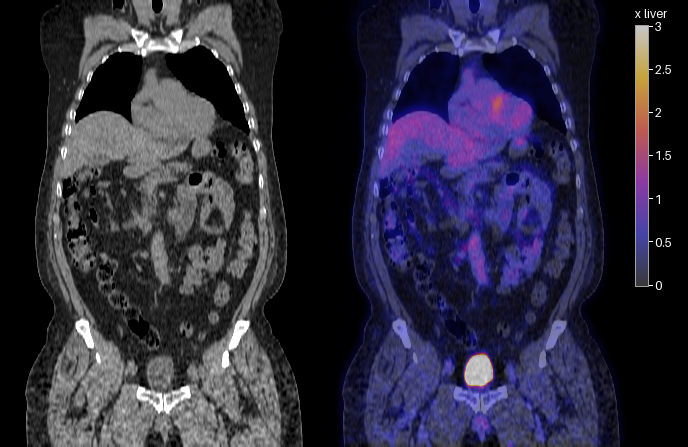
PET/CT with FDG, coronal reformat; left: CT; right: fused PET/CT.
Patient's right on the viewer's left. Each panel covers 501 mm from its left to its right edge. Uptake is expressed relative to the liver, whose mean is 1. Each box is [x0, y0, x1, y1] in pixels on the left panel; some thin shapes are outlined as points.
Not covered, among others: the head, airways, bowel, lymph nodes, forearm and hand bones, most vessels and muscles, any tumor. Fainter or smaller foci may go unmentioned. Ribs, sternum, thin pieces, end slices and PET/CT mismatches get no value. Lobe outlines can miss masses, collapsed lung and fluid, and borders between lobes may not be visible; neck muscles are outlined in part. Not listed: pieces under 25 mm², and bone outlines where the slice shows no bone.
The plane lies in the front part of the trunk.
Outlined structures:
Bladder: [147, 356, 173, 387]; peak above the display maximum of 3 x liver
Gallbladder: [85, 153, 109, 165]; about 0.7 x liver
Liver: [61, 109, 184, 177]; mean uptake on this slice 0.9 times the whole liver's mean
Lower lobe of the left lung: [230, 106, 247, 130]
Middle lobe of the right lung: [76, 91, 134, 118]; about 0.3 x liver
Upper lobe of the left lung: [167, 47, 241, 118] and [244, 119, 247, 127]; about 0.2 x liver
Upper lobe of the right lung: [86, 53, 140, 90]; about 0.2 x liver
Pancreas: outline 167,163 190,163 191,168 190,171 181,171 180,174 168,174 167,177 155,177 154,180 151,180 148,188 149,196 146,197 150,212 149,215 143,215 141,212 143,208 141,197 144,194 138,190 141,178 147,175 148,172 159,169 160,166 166,166; about 0.5 x liver
Stomach with its contents: [191, 138, 211, 158] and [140, 166, 157, 171]; about 0.6 x liver
Heart muscle: [170, 97, 215, 140]; about 1.1 x liver
Right atrium: [130, 91, 154, 133]; about 0.8 x liver
Left ventricle: [181, 100, 209, 133]; about 1.0 x liver
Right ventricle: [154, 106, 179, 140]; about 0.8 x liver
Aorta: [150, 228, 170, 283] and [144, 69, 164, 105]; about 0.9 x liver
Left external iliac artery: [190, 366, 195, 368]
Right external iliac artery: [128, 359, 133, 365]
Left external iliac or femoral vein: [188, 369, 198, 380]
Right external iliac or femoral vein: [125, 366, 136, 374]
Portal or splenic vein: [151, 175, 177, 183]
Right ventricular outflow tract where it becomes the main pulmonary artery: [162, 81, 185, 105]; about 0.8 x liver
Left gluteus medius: [251, 350, 259, 365]
Left gluteus minimus: [235, 338, 247, 368]
Right gluteus minimus: [76, 338, 85, 362]
Left iliopsoas muscle: [199, 328, 239, 418]; about 0.3 x liver
Right iliopsoas muscle: [87, 331, 123, 415]; about 0.3 x liver
Left pubis: [163, 388, 190, 412]; about 0.6 x liver
Left iliac bone: [229, 322, 248, 349] and [222, 353, 228, 368]; about 0.4 x liver
Right pubis: [136, 388, 162, 412]; about 0.6 x liver
Right iliac bone: [76, 319, 93, 346] and [97, 356, 99, 362]; about 0.6 x liver
Left clavicle: [172, 31, 181, 43]
Right clavicle: [132, 31, 146, 46]; about 0.5 x liver
Sternum: [141, 38, 178, 55]
Right ribs: [102, 56, 107, 62] and [87, 72, 91, 80] and [78, 91, 83, 99] and [70, 113, 75, 118] and [66, 125, 69, 133] and [62, 147, 65, 158] and [57, 184, 61, 196]
Left ribs: [212, 50, 217, 55] and [227, 66, 232, 74] and [235, 84, 239, 93] and [243, 103, 247, 112] and [248, 119, 253, 127] and [254, 141, 258, 149] and [259, 175, 262, 187]